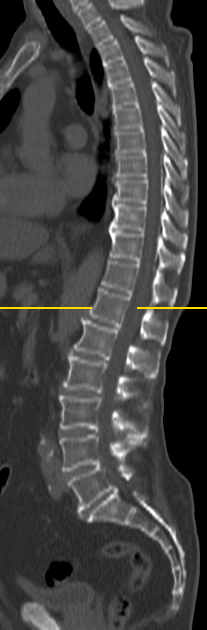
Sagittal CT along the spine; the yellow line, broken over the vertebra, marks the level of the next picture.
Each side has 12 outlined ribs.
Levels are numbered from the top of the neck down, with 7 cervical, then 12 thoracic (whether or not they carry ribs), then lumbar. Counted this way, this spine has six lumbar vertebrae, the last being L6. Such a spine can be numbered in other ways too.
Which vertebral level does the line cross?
The line runs through the body of L1.
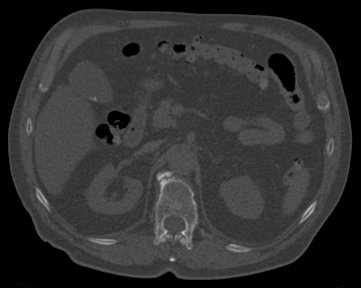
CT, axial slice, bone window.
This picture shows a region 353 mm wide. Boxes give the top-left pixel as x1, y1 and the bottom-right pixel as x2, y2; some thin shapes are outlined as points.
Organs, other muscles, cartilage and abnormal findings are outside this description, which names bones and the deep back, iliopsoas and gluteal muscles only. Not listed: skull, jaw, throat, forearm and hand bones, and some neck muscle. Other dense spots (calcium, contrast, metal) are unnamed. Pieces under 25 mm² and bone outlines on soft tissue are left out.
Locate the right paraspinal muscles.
At x1=104 y1=236 x2=166 y2=262.
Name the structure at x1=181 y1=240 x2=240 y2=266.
Left paraspinal muscles.
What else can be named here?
Left rib 9: x1=318 y1=103 x2=328 y2=108
Right rib 12: x1=87 y1=238 x2=116 y2=243
L1: x1=153 y1=181 x2=197 y2=248
Left rib 11: x1=300 y1=201 x2=316 y2=223
Right rib 11: x1=35 y1=187 x2=49 y2=211
Left rib 10: x1=327 y1=138 x2=333 y2=154
Left rib 12: x1=227 y1=244 x2=251 y2=251
Right rib 10: x1=26 y1=118 x2=31 y2=134